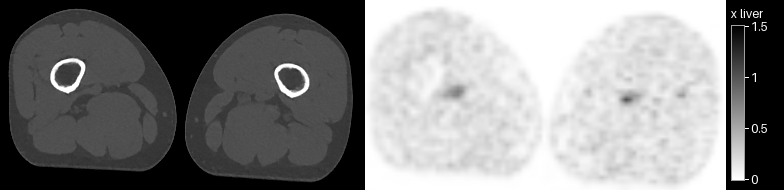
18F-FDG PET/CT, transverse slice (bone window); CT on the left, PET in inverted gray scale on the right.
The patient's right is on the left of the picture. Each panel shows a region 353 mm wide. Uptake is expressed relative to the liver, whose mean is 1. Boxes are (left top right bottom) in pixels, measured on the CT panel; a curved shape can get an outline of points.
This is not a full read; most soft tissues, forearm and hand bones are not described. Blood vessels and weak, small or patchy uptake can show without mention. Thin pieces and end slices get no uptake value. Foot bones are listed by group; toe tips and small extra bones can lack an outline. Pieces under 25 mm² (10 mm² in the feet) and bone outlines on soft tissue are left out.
Thigh level.
Left femur (275 61 310 97): about 0.2 x liver. Right femur, (49 56 85 92), about 0.1 x liver.